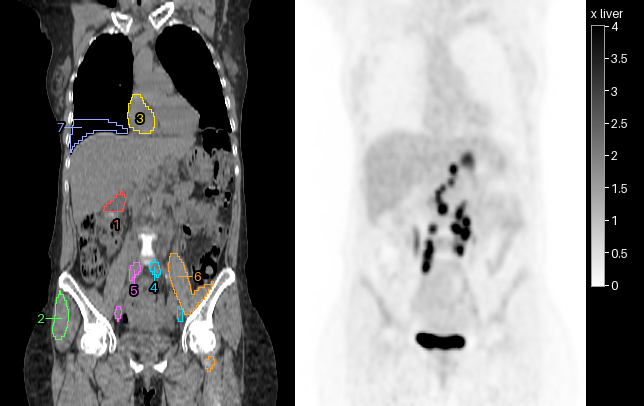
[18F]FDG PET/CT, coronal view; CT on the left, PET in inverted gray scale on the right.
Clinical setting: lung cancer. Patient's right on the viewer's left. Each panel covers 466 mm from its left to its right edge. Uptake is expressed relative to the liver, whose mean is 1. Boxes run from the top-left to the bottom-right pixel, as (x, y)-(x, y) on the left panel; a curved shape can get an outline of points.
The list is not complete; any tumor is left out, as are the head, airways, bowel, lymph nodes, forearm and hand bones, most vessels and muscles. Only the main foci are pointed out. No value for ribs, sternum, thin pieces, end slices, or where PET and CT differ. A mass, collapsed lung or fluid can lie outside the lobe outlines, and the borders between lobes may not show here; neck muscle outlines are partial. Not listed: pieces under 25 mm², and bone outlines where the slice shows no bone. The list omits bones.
The plane lies in the middle of the trunk.
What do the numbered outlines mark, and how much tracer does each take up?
1: gallbladder, mean uptake 0.6 times the liver's
2: right gluteus medius, mean uptake 0.3 times the liver's
3: right atrium, mean uptake 0.8 times the liver's
4: left iliac vein
5: right iliac vein
6: left iliopsoas, mean uptake 0.3 times the liver's
7: right lower lobe, mean uptake 0.3 times the liver's
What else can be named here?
Urinary bladder: (122, 334)-(169, 352); peak above 4 times the liver's mean, the top of the scale
Liver: (70, 131)-(193, 221); mean uptake on this slice 1.0 times the whole liver's mean
Left lower lobe: (207, 116)-(230, 130)
Right middle lobe: (73, 84)-(131, 127); mean uptake 0.2 times the liver's
Left upper lobe: (156, 25)-(226, 124); mean uptake 0.2 times the liver's
Right upper lobe: (73, 34)-(132, 93); mean uptake 0.2 times the liver's
Pancreas: (175, 181)-(193, 199); mean uptake 0.8 times the liver's
Stomach: (184, 147)-(212, 180); mean uptake 0.8 times the liver's; within 1 cm of its outline or inside it: peak uptake 2.0 times the liver's mean
Myocardium: outline (169, 94) (172, 94) (173, 97) (182, 97) (191, 106) (194, 106) (198, 112) (198, 127) (193, 133) (166, 133) (165, 130) (161, 130) (159, 127) (156, 112) (161, 121) (168, 125) (169, 128) (174, 128) (175, 131) (189, 131) (194, 124) (194, 112) (187, 108) (186, 105) (183, 105) (182, 102) (168, 102) (166, 97)
Left ventricle: (156, 100)-(193, 130); mean uptake 0.8 times the liver's
Right ventricle: (154, 128)-(158, 130)
Aorta: (133, 50)-(161, 102) and (152, 184)-(163, 211) and (152, 215)-(154, 218); mean uptake 0.8 times the liver's
Left iliac artery: (161, 265)-(171, 286)
Right iliac artery: (121, 287)-(126, 299)
Inferior vena cava: (133, 181)-(140, 199) and (133, 206)-(138, 214)
Portal and splenic vein: (173, 184)-(175, 190)
Pulmonary artery: (153, 69)-(172, 93); mean uptake 0.8 times the liver's
Left gluteus medius: (226, 284)-(239, 336); mean uptake 0.3 times the liver's
Left gluteus minimus: (214, 290)-(226, 336); mean uptake 0.3 times the liver's
Right gluteus minimus: (67, 294)-(80, 333); mean uptake 0.4 times the liver's
Right iliopsoas: outline (126, 240) (127, 261) (121, 293) (113, 306) (110, 318) (102, 318) (95, 306) (86, 299) (80, 287) (83, 287) (84, 290) (96, 290) (97, 294) (104, 293) (109, 269) and (81, 359)-(93, 371); mean uptake 0.3 times the liver's
There is also increased uptake at (155, 203)-(176, 255), (127, 240)-(138, 274), (140, 184)-(152, 214), (166, 153)-(178, 168), (152, 162)-(162, 186) and (133, 225)-(141, 233) (brightest of these: peak above 4 times the liver's mean, the top of the scale).